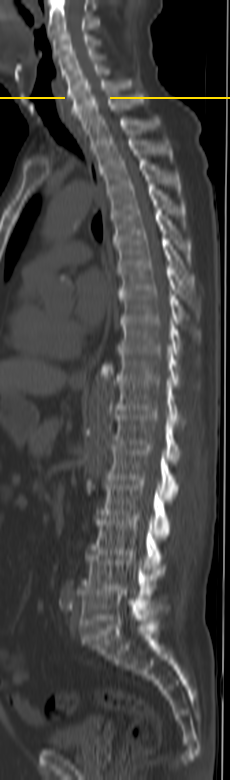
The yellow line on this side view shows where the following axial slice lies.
Level: C6.
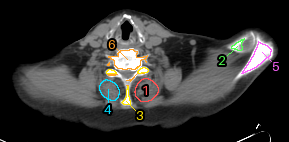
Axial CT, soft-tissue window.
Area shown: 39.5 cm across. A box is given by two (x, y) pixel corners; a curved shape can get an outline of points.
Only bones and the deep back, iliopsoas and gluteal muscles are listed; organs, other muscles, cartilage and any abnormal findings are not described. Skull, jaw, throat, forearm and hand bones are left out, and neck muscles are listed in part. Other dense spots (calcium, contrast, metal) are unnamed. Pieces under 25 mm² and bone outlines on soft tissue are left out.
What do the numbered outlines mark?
1: left deep back muscles (part)
2: left clavicle
3: C7 vertebra
4: right deep back muscles (part)
5: left scapula
6: C6 vertebra